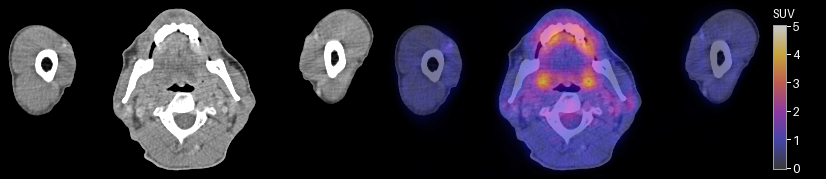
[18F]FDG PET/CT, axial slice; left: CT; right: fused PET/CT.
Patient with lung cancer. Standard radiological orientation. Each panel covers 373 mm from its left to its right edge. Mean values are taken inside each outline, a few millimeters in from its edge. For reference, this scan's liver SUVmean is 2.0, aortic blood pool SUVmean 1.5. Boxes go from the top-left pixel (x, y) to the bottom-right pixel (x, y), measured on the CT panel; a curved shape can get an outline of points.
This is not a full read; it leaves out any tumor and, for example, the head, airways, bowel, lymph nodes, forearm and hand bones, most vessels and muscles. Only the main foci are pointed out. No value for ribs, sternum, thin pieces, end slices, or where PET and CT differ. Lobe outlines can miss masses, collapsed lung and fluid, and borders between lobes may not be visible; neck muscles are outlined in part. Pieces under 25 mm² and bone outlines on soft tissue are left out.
Level of the upper cervical spine.
| Structure | Location | Uptake |
|---|---|---|
| left humerus | (324, 40) to (345, 78) | mean SUV 0.4 |
| right humerus | (35, 49) to (57, 81) | mean SUV 0.3 |
| cervical vertebra | outline (179, 93) (190, 94) (193, 102) (192, 109) (187, 112) (174, 110) (170, 113) (175, 126) (182, 131) (194, 126) (197, 113) (207, 108) (215, 110) (215, 113) (205, 112) (206, 119) (201, 126) (183, 136) (181, 141) (154, 113) (156, 108) (166, 111) | mean SUV 1.6 |
There is a focus of increased uptake at the level of the upper neck, left of the midline, in front of the spine (SUV up to 3.9 here), at (195, 70) to (208, 87). A focus of increased uptake lies at the level of the upper neck, right of the midline, in front of the spine, at (150, 72) to (164, 87); SUV up to 3.9 here. A focus of increased uptake lies at the level of the upper neck, over 4 cm in front of the spine, at (160, 29) to (177, 45); SUV up to 3.6 here. There is a focus of increased uptake at the level of the upper neck, over 4 cm in front of the spine (SUV up to 3.4 here), at (179, 35) to (207, 54). Focal uptake at the level of the upper neck, over 4 cm in front of the spine, near the midline, at (188, 28) to (195, 31): SUV up to 2.8 here.